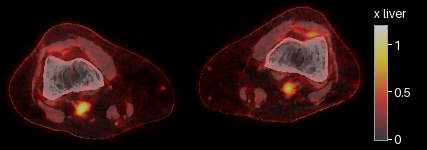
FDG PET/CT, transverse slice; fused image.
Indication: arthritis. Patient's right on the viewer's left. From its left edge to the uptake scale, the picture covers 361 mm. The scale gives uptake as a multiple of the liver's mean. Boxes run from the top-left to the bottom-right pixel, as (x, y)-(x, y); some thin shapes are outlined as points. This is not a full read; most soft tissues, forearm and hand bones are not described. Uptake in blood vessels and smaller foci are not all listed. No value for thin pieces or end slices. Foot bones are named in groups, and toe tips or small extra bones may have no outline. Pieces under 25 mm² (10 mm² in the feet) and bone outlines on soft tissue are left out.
Level of the knees.
[{"structure": "left femur", "location": "(265, 36)-(329, 81)", "uptake": "mean uptake 0.1 times the liver's"}, {"structure": "right femur", "location": "(43, 56)-(103, 99)", "uptake": "mean uptake 0.1 times the liver's"}]